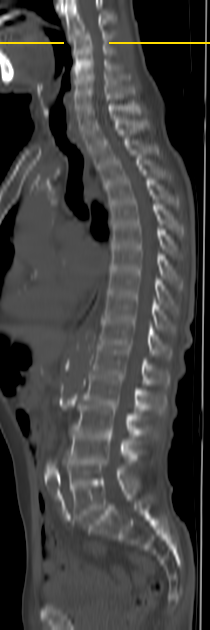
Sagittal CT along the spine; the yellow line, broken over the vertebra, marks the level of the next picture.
The line crosses the C3 vertebral body.
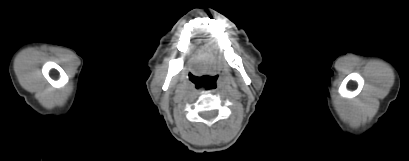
CT, axial slice, soft-tissue window.
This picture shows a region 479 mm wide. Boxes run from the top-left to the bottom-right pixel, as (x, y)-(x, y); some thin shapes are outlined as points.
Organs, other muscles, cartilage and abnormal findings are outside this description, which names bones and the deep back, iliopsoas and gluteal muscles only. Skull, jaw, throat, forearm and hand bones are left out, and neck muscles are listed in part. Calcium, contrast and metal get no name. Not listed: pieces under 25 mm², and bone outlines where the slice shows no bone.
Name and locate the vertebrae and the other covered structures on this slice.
The C3 vertebra is at (185, 94)-(231, 125). Left humerus: (339, 73)-(363, 97). Right humerus at (43, 61)-(67, 87).